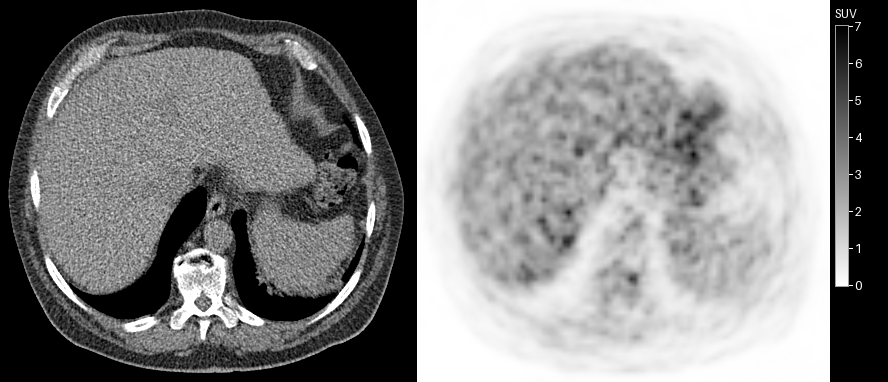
[18F]FDG PET/CT, axial slice; left: CT; right: PET, darker meaning more uptake.
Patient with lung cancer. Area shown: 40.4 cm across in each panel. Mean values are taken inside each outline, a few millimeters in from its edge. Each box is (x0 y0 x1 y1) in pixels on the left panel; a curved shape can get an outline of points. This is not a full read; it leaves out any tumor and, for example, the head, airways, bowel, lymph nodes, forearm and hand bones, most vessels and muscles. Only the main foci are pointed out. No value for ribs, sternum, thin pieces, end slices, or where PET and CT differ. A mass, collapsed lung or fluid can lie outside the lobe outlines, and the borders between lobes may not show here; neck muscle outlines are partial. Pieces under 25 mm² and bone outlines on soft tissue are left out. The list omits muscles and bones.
Lower chest and upper abdomen.
| Structure | Location | Uptake |
|---|---|---|
| liver | (40 46 313 293) | mean SUV 2.7 |
| lower lobe of the left lung | outline 237,211 244,212 245,239 254,273 271,288 285,294 328,297 321,308 298,319 274,319 254,313 243,302 234,274 237,238 232,215 and (345 245 362 281) | mean SUV 0.8 |
| lower lobe of the right lung | outline 200,188 205,191 204,214 171,257 168,294 156,310 134,317 112,316 92,307 75,293 74,289 94,297 107,297 141,282 157,260 163,234 175,209 191,192 | mean SUV 0.7 |
| spleen | (252 214 353 293) | mean SUV 2.1 |
| stomach with its contents | (257 175 284 217) | - |
| aorta | (203 218 233 250) | mean SUV 2.2 |
| IVC | (162 171 193 200) | mean SUV 2.3 |